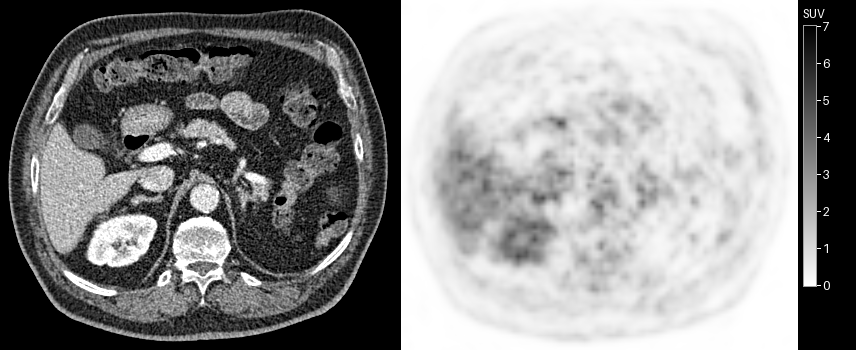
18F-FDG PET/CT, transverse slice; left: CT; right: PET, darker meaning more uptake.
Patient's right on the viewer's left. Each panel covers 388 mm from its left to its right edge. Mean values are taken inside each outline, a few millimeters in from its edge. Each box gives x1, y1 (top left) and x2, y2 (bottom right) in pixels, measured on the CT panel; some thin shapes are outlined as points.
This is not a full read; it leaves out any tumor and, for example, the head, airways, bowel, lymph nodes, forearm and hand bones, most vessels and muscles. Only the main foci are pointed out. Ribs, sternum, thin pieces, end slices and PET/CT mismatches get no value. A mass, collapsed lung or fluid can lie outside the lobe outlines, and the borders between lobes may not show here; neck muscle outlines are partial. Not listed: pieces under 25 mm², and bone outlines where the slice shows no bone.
The slice passes through the abdomen.
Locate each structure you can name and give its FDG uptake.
Outlined structures:
Left adrenal gland: x1=235 y1=186 x2=255 y2=208
Right adrenal gland: x1=135 y1=195 x2=162 y2=202
Gallbladder: x1=73 y1=124 x2=108 y2=148
Right kidney: x1=87 y1=214 x2=155 y2=266; SUVmean 3.4, above the liver
Liver: x1=39 y1=124 x2=143 y2=253; SUVmean 2.8
Pancreas: x1=175 y1=118 x2=234 y2=148 and x1=256 y1=184 x2=265 y2=191; SUVmean 1.7, below the liver
Stomach: x1=123 y1=104 x2=171 y2=133; SUVmean 1.8; within 1 cm of its outline or inside it: peak SUV 4.8 in this picture
Aorta: x1=190 y1=184 x2=219 y2=211; SUVmean 2.6, similar to the liver
Inferior vena cava: x1=140 y1=166 x2=174 y2=191; SUVmean 2.7, similar to the liver
Portal and splenic vein: x1=140 y1=143 x2=172 y2=160 and x1=244 y1=172 x2=266 y2=183; SUVmean 1.5, below the liver
Left deep back muscles: x1=210 y1=281 x2=291 y2=313; SUVmean 0.9
Right deep back muscles: x1=123 y1=286 x2=195 y2=316; SUVmean 0.9
Vertebrae (parts of two levels): x1=177 y1=217 x2=224 y2=231 and x1=173 y1=242 x2=229 y2=294; SUVmean 1.6
Right ribs: x1=47 y1=99 x2=62 y2=120 and x1=32 y1=155 x2=37 y2=189 and x1=64 y1=271 x2=114 y2=294 and x1=157 y1=272 x2=169 y2=285
Left ribs: x1=341 y1=87 x2=354 y2=105 and x1=355 y1=134 x2=362 y2=157 and x1=315 y1=230 x2=351 y2=271 and x1=243 y1=274 x2=261 y2=285
Increased uptake in or close to the right kidney lies at x1=115 y1=251 x2=126 y2=258; peak SUV 5.0 in this picture.
There is a focus of increased uptake over the right adrenal gland (peak SUV 4.8 in this picture), at x1=133 y1=197 x2=142 y2=199.